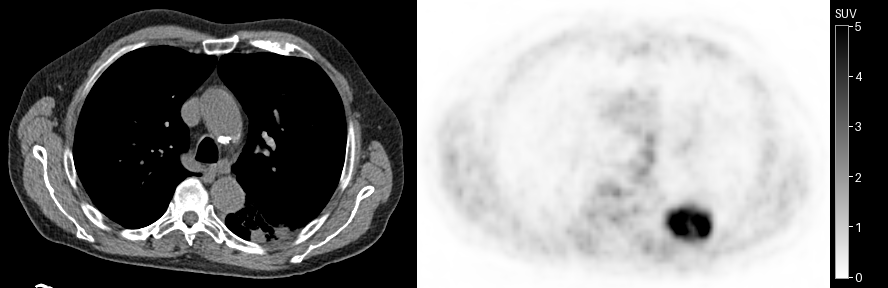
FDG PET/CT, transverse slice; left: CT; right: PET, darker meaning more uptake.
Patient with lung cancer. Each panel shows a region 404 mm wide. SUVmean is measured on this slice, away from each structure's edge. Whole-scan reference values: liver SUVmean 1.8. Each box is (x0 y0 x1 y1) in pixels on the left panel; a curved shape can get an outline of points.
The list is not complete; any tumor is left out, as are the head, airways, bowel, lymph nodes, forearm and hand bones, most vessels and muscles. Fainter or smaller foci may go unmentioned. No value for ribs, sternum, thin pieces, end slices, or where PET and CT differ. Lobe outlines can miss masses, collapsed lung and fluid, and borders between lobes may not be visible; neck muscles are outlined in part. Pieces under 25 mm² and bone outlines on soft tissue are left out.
Thoracic level.
Left lower lobe at (226 206 249 239) and (246 197 256 213) and (296 222 306 227). The right lower lobe is at outline 174,189 163,213 149,224 130,228 118,222 145,211. The left upper lobe is at (218 54 345 225), SUVmean 0.3, well below the liver. Right upper lobe (74 46 214 221): SUVmean 0.3, well below the liver. The aorta is at (201 89 240 137) and (211 175 245 213), SUVmean 1.0, below the liver. Left deep back muscles (195 234 226 256): SUVmean 0.7. Right deep back muscles, (155 231 185 251), SUVmean 1.2. Left scapula at outline 367,186 371,186 373,191 358,203 350,221 334,236 311,249 299,261 293,261 295,256 303,254 311,245 322,242 347,222 358,193. The right scapula is at outline 35,146 42,147 46,152 46,173 54,197 92,239 77,236 75,224 52,198 44,180 43,164 33,153. Sternum: (203 36 237 53). Vertebrae (parts of two levels), (178 180 205 197) and outline 177,195 184,201 196,198 198,203 205,198 203,219 217,229 222,241 215,241 203,230 184,231 182,228 172,228 162,236 154,236 161,225 175,217 and (186 234 194 244), SUVmean 1.1. Right ribs: outline 138,40 143,44 117,57 103,69 93,85 88,90 84,90 90,78 110,54 129,42 133,44 and (64 151 76 188) and outline 171,203 173,207 171,217 145,239 124,236 123,231 127,229 144,228 157,221 and (83 206 109 230). Left ribs: (290 48 313 59) and (340 126 353 190) and outline 209,207 212,207 215,216 230,232 259,246 262,251 241,250 229,245 208,220 206,214 and (295 215 327 244).
A focus of increased uptake lies in the chest, left of the midline, next to the left upper lobe and the left lower lobe, at (248 206 295 241); peak above SUV 5, the top of the scale.